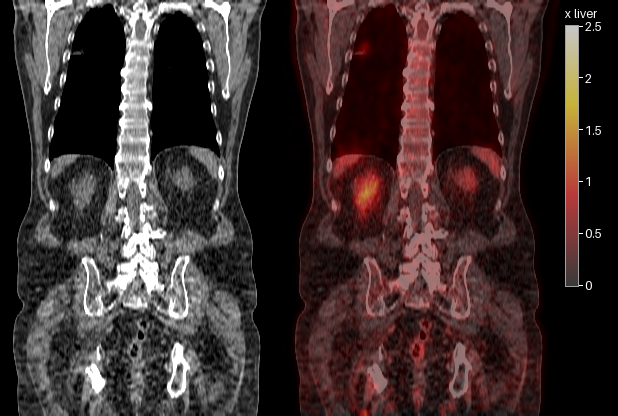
18F-FDG PET/CT, coronal slice; left: CT; right: fused PET/CT.
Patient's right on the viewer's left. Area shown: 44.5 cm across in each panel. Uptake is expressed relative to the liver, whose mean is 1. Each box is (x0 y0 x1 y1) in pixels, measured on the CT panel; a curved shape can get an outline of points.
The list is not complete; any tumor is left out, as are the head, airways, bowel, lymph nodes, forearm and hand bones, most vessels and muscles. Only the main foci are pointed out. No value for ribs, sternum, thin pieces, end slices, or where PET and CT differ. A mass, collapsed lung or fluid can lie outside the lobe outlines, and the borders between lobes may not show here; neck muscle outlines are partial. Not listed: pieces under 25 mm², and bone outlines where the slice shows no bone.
The plane lies in the back part of the trunk.
[{"structure": "left kidney", "location": "(174 169 191 190)"}, {"structure": "right kidney", "location": "(73 175 94 209)"}, {"structure": "liver", "location": "(52 156 75 174)"}, {"structure": "left lower lobe", "location": "(152 44 218 159)", "uptake": "mean uptake 0.2 times the liver's"}, {"structure": "right lower lobe", "location": "(50 50 124 168)", "uptake": "mean uptake 0.2 times the liver's"}, {"structure": "left upper lobe", "location": "(157 13 202 49)", "uptake": "mean uptake 0.2 times the liver's"}, {"structure": "right upper lobe", "location": "(72 6 125 58) and (70 53 77 62)", "uptake": "mean uptake 0.2 times the liver's"}, {"structure": "spleen", "location": "(190 147 216 177)", "uptake": "mean uptake 0.6 times the liver's"}, {"structure": "left deep back muscles", "location": "(146 0 161 8) and (162 253 167 259)"}, {"structure": "right deep back muscles", "location": "(99 253 120 268) and (121 0 135 8)", "uptake": "mean uptake 0.2 times the liver's"}, {"structure": "left gluteus maximus", "location": "(215 294 242 365) and (217 413 220 415)"}, {"structure": "right gluteus maximus", "location": "(30 285 65 390) and (50 403 62 415)", "uptake": "mean uptake 0.2 times the liver's"}, {"structure": "left gluteus medius", "location": "(185 266 209 324)", "uptake": "mean uptake 0.2 times the liver's"}, {"structure": "right gluteus medius", "location": "(72 266 85 299)", "uptake": "mean uptake 0.2 times the liver's"}, {"structure": "left psoas", "location": "(153 191 161 209)"}, {"structure": "right psoas", "location": "(105 185 115 215)"}, {"structure": "left ilium", "location": "(169 256 188 318)", "uptake": "mean uptake 0.3 times the liver's"}, {"structure": "left hip bone", "location": "(168 344 188 396)", "uptake": "mean uptake 0.2 times the liver's"}, {"structure": "right ilium", "location": "(82 256 100 315)", "uptake": "mean uptake 0.3 times the liver's"}, {"structure": "right hip bone", "location": "(86 347 104 393)", "uptake": "mean uptake 0.2 times the liver's"}, {"structure": "sacrum", "location": "(123 282 170 312) and (100 282 125 315)", "uptake": "mean uptake 0.3 times the liver's"}, {"structure": "left scapula", "location": "outline 206,0 211,0 212,3 224,3 225,0 227,0 227,2 229,3 229,15 227,19 227,37 228,38 227,49 229,56 229,74 227,81 228,96 226,97 226,99 226,97 223,96 222,93 222,91 224,90 225,84 228,77 228,69 229,68 228,56 226,52 226,41 227,38 226,37 225,22 224,19 222,18 220,12 216,12 215,8 208,8 208,6 206,5", "uptake": "mean uptake 0.3 times the liver's"}, {"structure": "right scapula", "location": "outline 45,0 71,0 69,5 62,5 61,8 56,8 49,22 47,38 47,58 49,63 48,93 45,93 45,81 48,71 45,46 48,27 48,13 45,5", "uptake": "mean uptake 0.4 times the liver's"}, {"structure": "vertebrae (parts of 16 levels)", "location": "(133 0 147 12) and (121 6 138 21) and (143 6 159 24) and (130 22 151 43) and (127 44 149 58) and (124 56 148 74) and (122 72 145 90) and (121 91 148 105) and (121 106 148 124) and (119 122 148 143) and (116 141 148 162) and (116 160 148 184) and (117 181 127 196) and (138 185 145 196) and (140 203 156 218) and (116 206 128 224) and (126 222 165 255) and (121 225 127 237) and (150 244 155 259) and (121 247 125 255) and (121 253 153 274) and (140 263 157 281) and (117 266 120 271) and (119 272 135 281)", "uptake": "mean uptake 0.5 times the liver's"}, {"structure": "right ribs", "location": "(86 0 98 5) and (75 16 81 21) and (124 25 128 30) and (68 34 73 43) and (63 53 68 62) and (60 75 65 87) and (55 97 59 108) and (48 128 52 140) and (45 160 49 171) and (50 200 53 209)"}, {"structure": "left ribs", "location": "(160 3 191 15) and (154 25 158 30) and (198 25 204 30) and (203 41 210 52) and (206 59 213 71) and (208 81 213 93) and (211 103 216 115) and (217 131 221 143) and (219 166 223 177) and (214 200 218 209)"}]